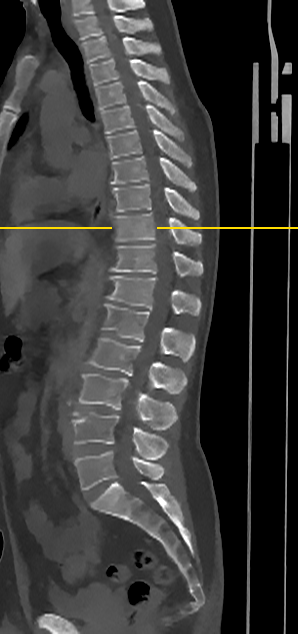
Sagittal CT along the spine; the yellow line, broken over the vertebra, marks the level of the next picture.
The line crosses the T10 vertebral body.
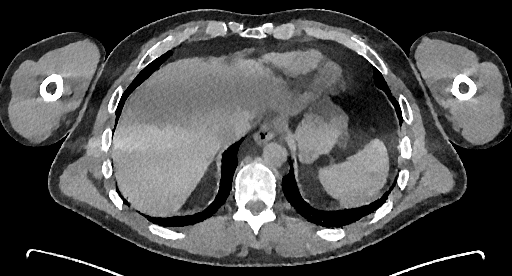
Axial CT, soft-tissue window.
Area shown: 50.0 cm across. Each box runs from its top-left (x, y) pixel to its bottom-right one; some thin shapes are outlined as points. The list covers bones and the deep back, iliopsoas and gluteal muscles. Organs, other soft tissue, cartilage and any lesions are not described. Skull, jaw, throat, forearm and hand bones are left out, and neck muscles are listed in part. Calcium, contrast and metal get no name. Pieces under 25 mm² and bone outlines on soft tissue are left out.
T10 vertebra at (233, 163) to (275, 235). Left 5th rib at (357, 40) to (385, 73). Left 6th rib at (398, 95) to (411, 122). Left 7th rib: (401, 137) to (410, 157). The left 8th rib is at (398, 169) to (408, 188). The left 9th rib is at (371, 202) to (391, 222). Left 10th rib at (317, 229) to (345, 241). Right 5th rib: (138, 48) to (154, 67). The right 6th rib is at (109, 86) to (122, 111). Right 7th rib: (101, 128) to (111, 150). Right 8th rib: (103, 160) to (111, 177). The right 9th rib is at (109, 191) to (122, 208). Right 10th rib: (149, 225) to (183, 239). Sternum at (240, 27) to (265, 37). Left humerus: (451, 74) to (476, 99). Right humerus: (40, 73) to (63, 101). Left deep back muscles at (261, 222) to (317, 253). Right deep back muscles at (192, 222) to (251, 251).